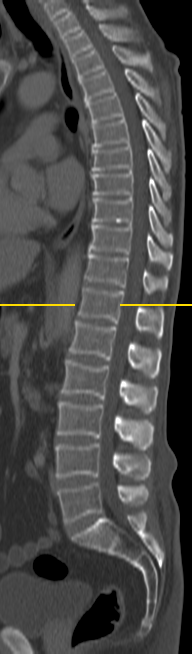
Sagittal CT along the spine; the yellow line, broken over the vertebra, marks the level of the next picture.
The slice is at T12.
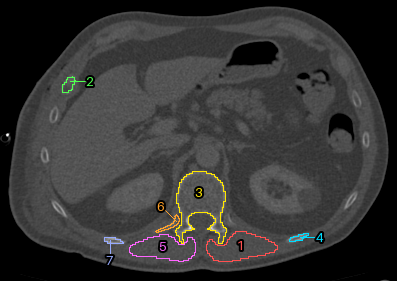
Transverse CT slice, bone window.
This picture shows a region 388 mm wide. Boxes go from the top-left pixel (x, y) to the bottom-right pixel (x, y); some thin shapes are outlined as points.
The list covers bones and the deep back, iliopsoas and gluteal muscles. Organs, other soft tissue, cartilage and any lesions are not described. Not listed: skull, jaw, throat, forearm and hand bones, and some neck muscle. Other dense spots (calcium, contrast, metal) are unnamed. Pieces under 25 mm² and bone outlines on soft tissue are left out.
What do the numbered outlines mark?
1: left deep back muscles
2: right 7th rib
3: T12 vertebra
4: left 11th rib
5: right deep back muscles
6: right 12th rib
7: right 11th rib
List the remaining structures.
Left 8th rib: (352, 90) to (360, 106)
Left 9th rib: (363, 131) to (368, 146)
Left 10th rib: (344, 191) to (357, 207)
Left 12th rib: (225, 217) to (233, 224)
Right 8th rib: (50, 107) to (57, 121)
Right 9th rib: (41, 147) to (48, 161)
Right 10th rib: (52, 200) to (66, 216)